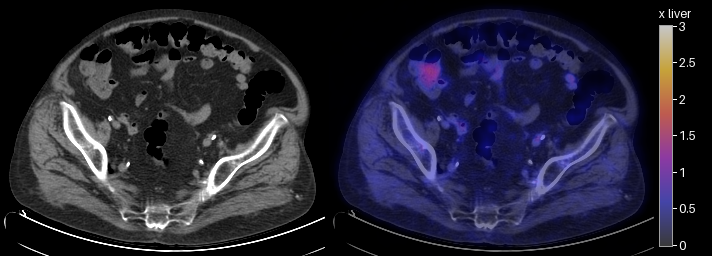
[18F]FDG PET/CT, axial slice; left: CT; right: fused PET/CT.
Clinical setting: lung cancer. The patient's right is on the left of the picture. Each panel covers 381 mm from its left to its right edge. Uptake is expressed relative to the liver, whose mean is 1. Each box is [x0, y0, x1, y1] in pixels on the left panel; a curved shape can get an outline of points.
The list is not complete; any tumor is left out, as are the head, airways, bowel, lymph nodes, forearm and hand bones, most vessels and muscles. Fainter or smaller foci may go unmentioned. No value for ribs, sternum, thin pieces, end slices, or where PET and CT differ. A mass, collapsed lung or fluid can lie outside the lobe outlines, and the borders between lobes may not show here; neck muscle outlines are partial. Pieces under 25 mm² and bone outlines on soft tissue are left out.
The slice passes through the pelvis.
| Structure | Location | Uptake |
|---|---|---|
| left iliac artery | [209, 134, 215, 139] | - |
| left iliac vein | [202, 138, 211, 146] | - |
| right iliac vein | [112, 121, 119, 128] | - |
| left gluteus maximus | [193, 187, 289, 228] | about 0.3 x liver |
| right gluteus maximus | outline 35,169 59,176 108,203 117,212 121,223 113,224 93,212 47,197 38,187 | about 0.4 x liver |
| left gluteus medius | [233, 135, 297, 189] | about 0.3 x liver |
| right gluteus medius | [30, 111, 84, 178] | about 0.4 x liver |
| left gluteus minimus | outline 274,139 277,140 277,146 268,159 248,170 239,171 242,166 263,153 | - |
| right gluteus minimus | outline 51,104 56,107 60,126 81,154 83,162 67,152 48,129 47,109 | about 0.3 x liver |
| left iliopsoas muscle | [218, 139, 249, 154] | - |
| right iliopsoas muscle | [80, 114, 109, 143] | about 0.3 x liver |
| left iliac bone | outline 278,114 286,122 276,131 266,150 240,166 218,191 202,199 201,193 207,186 206,181 215,164 222,158 241,154 249,149 | about 0.4 x liver |
| right iliac bone | outline 62,102 75,110 84,129 104,149 105,181 97,177 81,151 66,134 | about 0.5 x liver |
| sacrum | outline 199,194 201,199 188,224 172,220 163,228 155,228 147,226 140,217 124,219 120,213 124,206 139,213 148,206 168,206 171,207 170,216 174,218 182,211 177,205 194,200 | about 0.2 x liver |